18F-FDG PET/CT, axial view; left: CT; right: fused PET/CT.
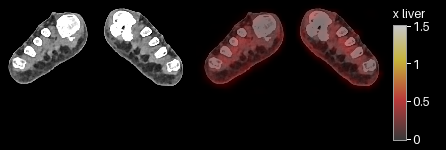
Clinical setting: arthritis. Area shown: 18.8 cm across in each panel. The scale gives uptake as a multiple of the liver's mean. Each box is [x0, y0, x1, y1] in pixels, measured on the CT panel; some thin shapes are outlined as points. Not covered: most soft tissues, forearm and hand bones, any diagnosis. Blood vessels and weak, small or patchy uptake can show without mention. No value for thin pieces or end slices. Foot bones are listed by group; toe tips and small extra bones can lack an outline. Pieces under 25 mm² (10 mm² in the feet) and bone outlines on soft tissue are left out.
The slice passes through the ankles or feet.
| Structure | Location | Uptake |
|---|---|---|
| left metatarsals | [110, 10, 135, 40] and [141, 27, 158, 46] and [167, 59, 180, 71] and [155, 47, 166, 57] | about 0.1 x liver |
| right metatarsals | [56, 15, 80, 40] and [24, 27, 51, 57] and [13, 56, 25, 67] | about 0.1 x liver |